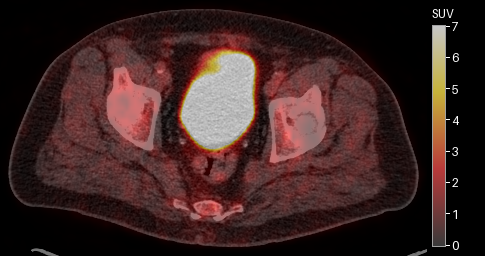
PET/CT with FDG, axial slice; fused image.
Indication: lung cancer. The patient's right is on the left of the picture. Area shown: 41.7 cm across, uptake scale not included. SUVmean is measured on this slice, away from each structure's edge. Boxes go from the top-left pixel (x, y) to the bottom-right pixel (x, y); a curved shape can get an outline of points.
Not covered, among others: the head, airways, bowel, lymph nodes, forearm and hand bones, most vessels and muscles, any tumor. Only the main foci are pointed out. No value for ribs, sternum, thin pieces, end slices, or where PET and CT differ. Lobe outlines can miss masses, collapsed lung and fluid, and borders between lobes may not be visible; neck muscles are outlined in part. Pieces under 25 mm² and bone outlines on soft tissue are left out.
Pelvic level.
Bladder, (179, 53) to (254, 142), peak above the display maximum of SUV 7. Left external iliac or femoral artery at (274, 70) to (286, 80). The right external iliac artery is at (154, 61) to (164, 72). Left external iliac or femoral vein at (263, 76) to (279, 95). Right external iliac or femoral vein: (160, 70) to (172, 84). Left gluteus maximus, (248, 159) to (379, 221), mean SUV 0.7. Right gluteus maximus (40, 132) to (170, 215): mean SUV 0.7. Left gluteus medius (320, 101) to (372, 169): mean SUV 0.9. Right gluteus medius (60, 69) to (99, 148): mean SUV 0.9. Left gluteus minimus outline (336, 93) (343, 93) (347, 98) (343, 124) (329, 148) (313, 158) (311, 155) (330, 129): mean SUV 0.9. Right gluteus minimus, outline (96, 65) (101, 67) (105, 114) (121, 140) (106, 134) (91, 101) (90, 76), mean SUV 0.9. The left iliopsoas muscle is at (279, 62) to (330, 94), mean SUV 0.9. Right iliopsoas muscle, (113, 44) to (158, 86), mean SUV 0.9. Left iliac bone and acetabulum, (268, 85) to (326, 161), mean SUV 1.4. Right iliac bone and acetabulum, (106, 67) to (161, 149), mean SUV 1.7. The sacrum is at (174, 199) to (242, 220), mean SUV 1.9. Left femur: (294, 113) to (318, 136).